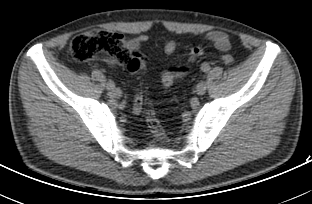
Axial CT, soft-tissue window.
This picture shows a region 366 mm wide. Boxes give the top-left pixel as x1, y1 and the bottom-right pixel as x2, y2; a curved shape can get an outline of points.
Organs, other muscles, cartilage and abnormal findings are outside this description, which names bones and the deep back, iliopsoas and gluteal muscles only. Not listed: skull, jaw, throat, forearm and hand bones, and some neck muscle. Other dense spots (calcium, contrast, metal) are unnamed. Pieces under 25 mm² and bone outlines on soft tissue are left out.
Pelvic level.
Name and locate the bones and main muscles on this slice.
Left iliac bone: outline 268,42 276,45 279,50 261,86 230,114 209,146 199,150 199,125 206,108 217,99 235,94 249,81 264,60. Right iliac bone at outline 38,44 45,61 68,89 95,100 101,106 110,130 109,150 102,147 80,114 45,82 34,61 27,55. Sacrum: outline 104,106 119,132 121,145 127,151 182,151 188,145 198,114 204,109 197,127 196,160 188,167 168,158 166,172 157,178 144,170 141,158 135,158 124,166 115,159 112,152 112,129. Left paraspinal muscles: x1=174 y1=169 x2=181 y2=176. Left gluteus maximus at x1=195 y1=127 x2=279 y2=176. Right gluteus maximus: x1=31 y1=123 x2=120 y2=178. Left gluteus medius at outline 283,69 287,69 293,78 292,92 284,113 279,118 248,131 227,135 241,115 275,89. Right gluteus medius at outline 22,76 47,101 83,125 88,135 78,138 52,125 33,122 24,108 19,90 19,79. Left gluteus minimus: outline 275,60 279,62 279,72 273,88 262,99 241,109 260,89. Right gluteus minimus at outline 29,64 74,113 48,99 35,86 28,73. The left iliopsoas muscle is at x1=205 y1=48 x2=264 y2=98. The right iliopsoas muscle is at x1=50 y1=61 x2=104 y2=97.